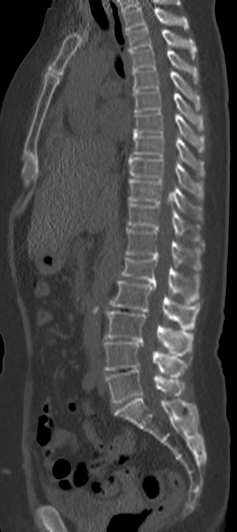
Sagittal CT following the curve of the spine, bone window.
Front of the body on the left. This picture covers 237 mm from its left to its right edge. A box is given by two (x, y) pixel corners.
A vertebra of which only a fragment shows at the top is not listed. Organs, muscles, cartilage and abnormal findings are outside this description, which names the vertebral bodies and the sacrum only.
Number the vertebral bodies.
T1: (121, 0)-(129, 8) (only partly shown). The T2 vertebra is at (125, 10)-(143, 27). The T3 vertebra is at (129, 29)-(150, 47). T4 at (132, 49)-(155, 67). T5 at (134, 70)-(158, 88). T6 at (135, 91)-(160, 110). T7: (137, 114)-(163, 133). T8: (135, 136)-(163, 154). The T9 vertebra is at (132, 157)-(163, 177). The T10 vertebra is at (131, 180)-(161, 201). The T11 vertebra is at (129, 204)-(158, 226). T12: (127, 232)-(156, 254). L1: (125, 260)-(155, 280). L2 at (114, 281)-(149, 309). The L3 vertebra is at (108, 312)-(144, 339). L4: (105, 342)-(138, 369). The L5 vertebra is at (108, 370)-(140, 402). Sacrum and coccyx: (114, 396)-(206, 515).